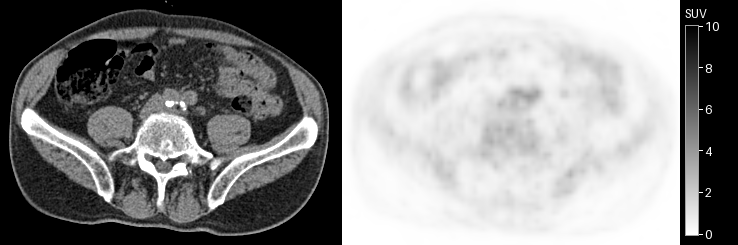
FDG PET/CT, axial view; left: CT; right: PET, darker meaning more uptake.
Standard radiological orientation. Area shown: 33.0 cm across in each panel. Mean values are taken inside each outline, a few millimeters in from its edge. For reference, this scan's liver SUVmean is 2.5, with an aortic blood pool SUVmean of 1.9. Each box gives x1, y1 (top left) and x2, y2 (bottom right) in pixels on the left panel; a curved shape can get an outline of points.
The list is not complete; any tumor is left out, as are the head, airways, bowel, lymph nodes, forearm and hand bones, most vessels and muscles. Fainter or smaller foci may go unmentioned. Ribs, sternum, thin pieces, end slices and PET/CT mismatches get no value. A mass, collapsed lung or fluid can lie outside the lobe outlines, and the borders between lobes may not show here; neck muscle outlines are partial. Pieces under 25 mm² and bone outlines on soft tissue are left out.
Pelvic level.
On this slice:
- Left common iliac artery: x1=180 y1=92 x2=196 y2=109
- Right common iliac artery: x1=162 y1=89 x2=179 y2=106
- Left common iliac vein: x1=159 y1=106 x2=181 y2=114
- Right common iliac vein: x1=139 y1=96 x2=161 y2=118; SUVmean about 1.7, below the liver
- Left deep back muscles: x1=168 y1=184 x2=204 y2=220; SUVmean about 0.9
- Right deep back muscles: x1=117 y1=173 x2=154 y2=215; SUVmean about 0.7
- Left gluteus medius: x1=231 y1=152 x2=304 y2=197; SUVmean about 0.7
- Right gluteus medius: outline 34,138 81,162 90,175 90,188 80,185 38,154 31,145; SUVmean about 0.7
- Left iliopsoas: x1=206 y1=115 x2=290 y2=154; SUVmean about 1.1
- Right psoas: x1=88 y1=107 x2=131 y2=143; SUVmean about 1.0
- Right iliacus: x1=62 y1=130 x2=81 y2=138
- Left ilium: outline 305,115 316,122 316,137 310,146 269,158 246,169 234,179 222,203 209,208 209,189 235,158 275,146 296,128; SUVmean about 1.5
- Right ilium: outline 26,107 52,129 81,142 104,161 113,181 110,202 98,194 92,173 79,158 23,129 22,113; SUVmean about 1.5
- Sacrum: x1=211 y1=159 x2=219 y2=169
- Vertebra: outline 162,113 184,121 190,127 196,145 211,157 195,163 192,161 194,156 188,152 164,160 159,155 143,152 142,157 163,175 175,164 184,164 187,170 185,175 167,179 161,205 157,205 157,179 143,171 138,160 125,163 114,152 131,146 143,124 151,116; SUVmean about 2.2